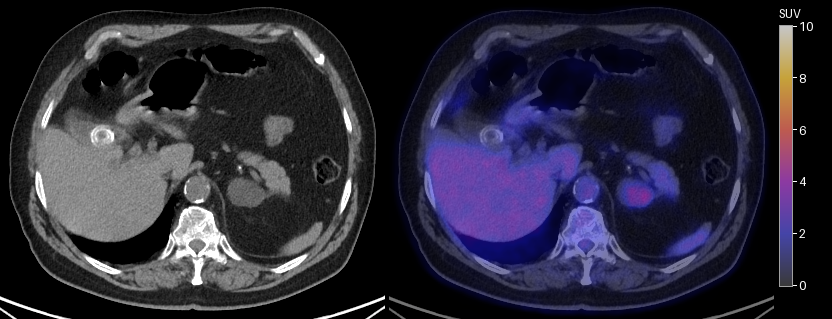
FDG PET/CT, transverse slice; left: CT; right: fused PET/CT.
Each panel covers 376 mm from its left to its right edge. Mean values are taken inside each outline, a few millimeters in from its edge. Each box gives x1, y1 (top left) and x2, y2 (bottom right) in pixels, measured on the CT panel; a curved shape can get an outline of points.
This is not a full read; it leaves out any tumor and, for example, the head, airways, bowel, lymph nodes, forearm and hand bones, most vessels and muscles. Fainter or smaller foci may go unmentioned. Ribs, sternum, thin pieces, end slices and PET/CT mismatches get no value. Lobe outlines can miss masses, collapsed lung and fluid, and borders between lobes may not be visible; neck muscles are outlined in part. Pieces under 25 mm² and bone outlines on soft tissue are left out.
Level of the lung bases and upper abdomen.
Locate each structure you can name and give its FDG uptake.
Gallbladder, x1=66 y1=115 x2=94 y2=140, SUVmean about 0.7. The liver is at x1=41 y1=126 x2=192 y2=240 and x1=164 y1=125 x2=182 y2=137 and x1=121 y1=117 x2=134 y2=124, SUVmean about 2.7. Right lower lobe, outline 169,203 172,216 168,239 162,247 142,259 122,264 109,262 78,247 95,243 109,245 137,237 155,224, SUVmean about 1.6. Pancreas, x1=239 y1=152 x2=289 y2=194, SUVmean about 1.9. Spleen x1=283 y1=223 x2=322 y2=254: SUVmean about 2.3. The stomach is at x1=119 y1=58 x2=206 y2=119, SUVmean about 0.8. Aorta, x1=184 y1=175 x2=209 y2=200, SUVmean about 2.2. Inferior vena cava at x1=161 y1=165 x2=171 y2=173. Portal and splenic vein: x1=126 y1=146 x2=146 y2=164 and x1=250 y1=171 x2=258 y2=179. The left deep back muscles are at x1=203 y1=262 x2=255 y2=287, SUVmean about 0.9. The right deep back muscles are at x1=136 y1=262 x2=191 y2=287, SUVmean about 0.9. Vertebrae (parts of two levels), x1=174 y1=207 x2=225 y2=262 and x1=192 y1=258 x2=203 y2=284, SUVmean about 2.0. Right ribs: x1=41 y1=103 x2=51 y2=127 and x1=36 y1=173 x2=46 y2=208 and x1=160 y1=235 x2=175 y2=258 and x1=87 y1=258 x2=120 y2=273. Left ribs at x1=344 y1=110 x2=351 y2=131 and x1=340 y1=181 x2=350 y2=212 and x1=219 y1=236 x2=240 y2=259 and x1=272 y1=257 x2=304 y2=272.